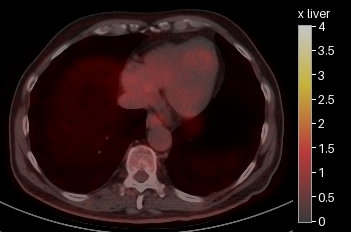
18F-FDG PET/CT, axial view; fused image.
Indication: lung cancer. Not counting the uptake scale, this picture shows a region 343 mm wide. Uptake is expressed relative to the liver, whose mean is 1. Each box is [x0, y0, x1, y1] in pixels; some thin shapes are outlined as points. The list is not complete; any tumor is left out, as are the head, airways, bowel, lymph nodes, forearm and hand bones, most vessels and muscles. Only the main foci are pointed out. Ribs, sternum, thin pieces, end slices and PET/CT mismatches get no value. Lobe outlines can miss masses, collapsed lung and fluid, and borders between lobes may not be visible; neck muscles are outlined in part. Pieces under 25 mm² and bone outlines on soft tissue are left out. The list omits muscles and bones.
The slice passes through the chest.
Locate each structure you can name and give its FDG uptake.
Outlined structures:
- Left lower lobe: [165, 91, 263, 195]; mean uptake 0.2 times the liver's
- Right lower lobe: [28, 61, 145, 191]; mean uptake 0.4 times the liver's
- Right middle lobe: [50, 34, 141, 70]; mean uptake 0.2 times the liver's
- Left upper lobe: [217, 34, 260, 98]; mean uptake 0.1 times the liver's
- Myocardium: outline 200,38 210,41 216,48 220,61 219,76 212,99 205,110 194,117 182,117 167,106 164,87 185,49 191,41; mean uptake 0.6 times the liver's
- Right atrium: [121, 69, 154, 102]; mean uptake 0.8 times the liver's
- Left ventricle: [174, 45, 213, 106]; mean uptake 0.5 times the liver's
- Right ventricle: [136, 41, 190, 90]; mean uptake 0.6 times the liver's
- Aorta: [147, 126, 172, 150]; mean uptake 0.5 times the liver's
- Inferior vena cava: [118, 93, 144, 109]